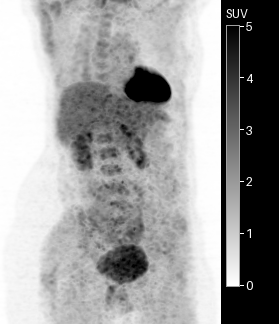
FDG PET of the trunk, maximum intensity projection, seen from 35° right of the front (right anterior oblique), from the shoulders to the upper thighs; darker means more uptake.
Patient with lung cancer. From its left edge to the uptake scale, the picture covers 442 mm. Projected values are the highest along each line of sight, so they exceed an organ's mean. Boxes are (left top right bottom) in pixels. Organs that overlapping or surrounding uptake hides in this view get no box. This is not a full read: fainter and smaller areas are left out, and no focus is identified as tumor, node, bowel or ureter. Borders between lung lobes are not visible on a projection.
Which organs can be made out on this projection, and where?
[{"structure": "heart", "location": "(102 65 171 106)", "uptake": "peak over SUV 5, where the scale ends"}, {"structure": "left kidney", "location": "(110 121 151 174)", "uptake": "peak SUV 4.9 in this picture"}, {"structure": "right kidney", "location": "(69 126 104 174)", "uptake": "peak SUV 4.9 in this picture"}, {"structure": "urinary bladder", "location": "(94 244 149 285)", "uptake": "peak over SUV 5, where the scale ends"}]